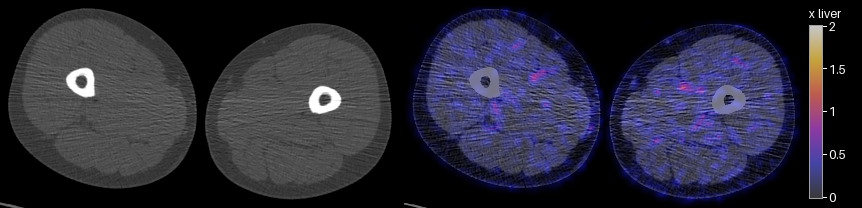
18F-FDG PET/CT, axial view (bone window); CT on the left, PET fused with CT on the right.
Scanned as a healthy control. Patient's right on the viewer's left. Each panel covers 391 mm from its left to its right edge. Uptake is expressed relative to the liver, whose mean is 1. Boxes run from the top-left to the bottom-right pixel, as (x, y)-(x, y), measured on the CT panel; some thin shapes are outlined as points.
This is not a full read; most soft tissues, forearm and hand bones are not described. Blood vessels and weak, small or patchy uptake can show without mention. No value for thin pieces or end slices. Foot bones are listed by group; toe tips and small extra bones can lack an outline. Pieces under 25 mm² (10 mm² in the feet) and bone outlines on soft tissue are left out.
Thighs.
On this slice:
- Left femur: (307, 85)-(341, 114); mean uptake 0.1 times the liver's
- Right femur: (65, 67)-(95, 97); mean uptake 0.1 times the liver's